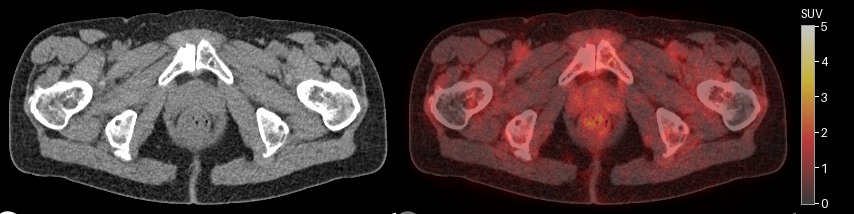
18F-FDG PET/CT, transverse slice; CT on the left, PET fused with CT on the right.
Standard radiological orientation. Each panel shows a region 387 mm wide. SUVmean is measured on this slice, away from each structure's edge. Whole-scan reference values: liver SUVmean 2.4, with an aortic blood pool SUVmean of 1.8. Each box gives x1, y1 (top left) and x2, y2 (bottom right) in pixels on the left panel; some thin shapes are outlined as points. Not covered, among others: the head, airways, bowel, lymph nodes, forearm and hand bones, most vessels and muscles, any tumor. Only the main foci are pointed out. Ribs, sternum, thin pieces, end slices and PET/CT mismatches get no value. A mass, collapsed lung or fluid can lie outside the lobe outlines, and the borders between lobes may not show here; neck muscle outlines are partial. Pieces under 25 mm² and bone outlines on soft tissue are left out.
Pelvic level.
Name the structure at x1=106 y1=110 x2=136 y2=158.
Right ischium, SUVmean 1.3.
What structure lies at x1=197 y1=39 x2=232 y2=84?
Left pubic bone, SUVmean 1.7.
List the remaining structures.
Right gluteus maximus: x1=40 y1=136 x2=172 y2=183; SUVmean 0.6
Right pubic bone: x1=160 y1=44 x2=194 y2=86; SUVmean 1.3
Left iliopsoas: x1=287 y1=48 x2=317 y2=74; SUVmean 0.9
Left femur: x1=297 y1=79 x2=359 y2=130; SUVmean 0.8
Left ischium: x1=257 y1=108 x2=288 y2=157; SUVmean 1.2
Left gluteus maximus: x1=213 y1=136 x2=353 y2=184; SUVmean 0.7
Right iliopsoas: x1=76 y1=50 x2=103 y2=78; SUVmean 0.8
Right femur: x1=31 y1=80 x2=92 y2=129; SUVmean 0.8